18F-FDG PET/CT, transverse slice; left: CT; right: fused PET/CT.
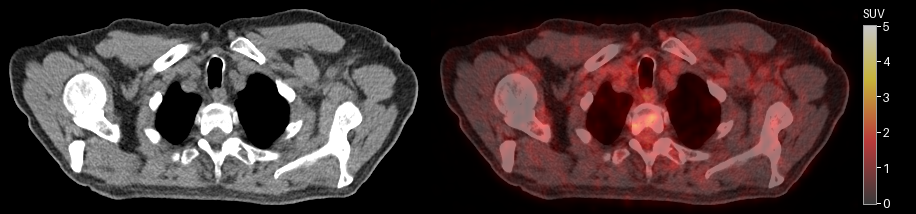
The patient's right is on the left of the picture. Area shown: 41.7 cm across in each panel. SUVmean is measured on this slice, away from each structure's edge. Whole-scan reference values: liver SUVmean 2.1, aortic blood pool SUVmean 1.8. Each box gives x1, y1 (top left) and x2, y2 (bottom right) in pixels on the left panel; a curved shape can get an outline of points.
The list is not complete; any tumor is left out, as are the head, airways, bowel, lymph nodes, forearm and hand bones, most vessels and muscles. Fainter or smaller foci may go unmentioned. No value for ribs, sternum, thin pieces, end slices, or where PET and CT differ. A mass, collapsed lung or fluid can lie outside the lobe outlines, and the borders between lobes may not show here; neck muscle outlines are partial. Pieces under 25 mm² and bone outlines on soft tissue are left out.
Level of the thoracic inlet.
Left upper lobe x1=238 y1=75 x2=286 y2=146: SUVmean 0.4, well below the liver. Right upper lobe, x1=157 y1=85 x2=199 y2=141, SUVmean 0.6, well below the liver. The left deep back muscles are at x1=223 y1=158 x2=251 y2=183, SUVmean 0.9. Right deep back muscles, x1=181 y1=153 x2=211 y2=180, SUVmean 0.7. The left clavicle is at x1=232 y1=38 x2=266 y2=62, SUVmean 1.1. Right clavicle x1=153 y1=45 x2=188 y2=72: SUVmean 0.9. The right humerus is at x1=63 y1=73 x2=106 y2=117, SUVmean 0.6. Left scapula, outline 344,102 352,103 361,115 360,122 346,134 350,148 347,171 351,181 338,186 340,164 333,155 283,172 276,178 274,174 283,166 315,153 325,145 335,110, SUVmean 1.0. Right scapula x1=73 y1=112 x2=119 y2=141 and x1=68 y1=141 x2=85 y2=171: SUVmean 0.9. The vertebrae (parts of three levels) are at x1=202 y1=104 x2=232 y2=111 and x1=201 y1=114 x2=232 y2=134 and outline 201,140 214,152 218,152 225,143 230,147 218,167 220,172 218,177 214,174 214,163 210,155 198,145 and x1=227 y1=140 x2=252 y2=163 and x1=181 y1=149 x2=197 y2=163, SUVmean 1.8. Right ribs at x1=150 y1=92 x2=162 y2=109 and x1=146 y1=130 x2=159 y2=141. Left ribs: x1=277 y1=82 x2=294 y2=101 and x1=286 y1=121 x2=300 y2=138 and x1=240 y1=141 x2=276 y2=160.